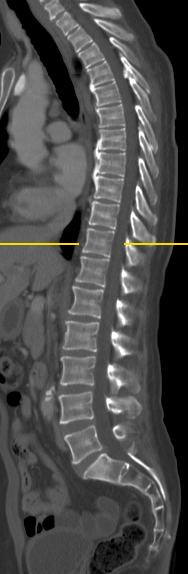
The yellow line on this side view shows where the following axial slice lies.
The slice is at T11.
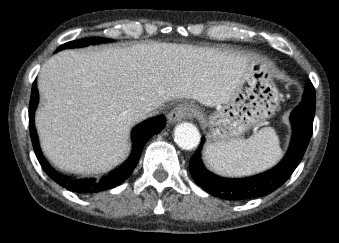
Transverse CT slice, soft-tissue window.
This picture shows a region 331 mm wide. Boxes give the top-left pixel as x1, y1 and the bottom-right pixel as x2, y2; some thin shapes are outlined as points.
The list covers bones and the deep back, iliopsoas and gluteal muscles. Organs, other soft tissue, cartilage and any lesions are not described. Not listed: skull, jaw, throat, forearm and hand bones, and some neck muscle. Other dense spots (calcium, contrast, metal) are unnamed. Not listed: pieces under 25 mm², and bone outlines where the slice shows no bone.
Part of T10: x1=154 y1=201 x2=162 y2=213. T11 vertebra at x1=134 y1=141 x2=189 y2=193. Left 6th rib: x1=275 y1=38 x2=292 y2=53. Left 7th rib: x1=310 y1=72 x2=318 y2=87. Left 8th rib at x1=313 y1=117 x2=318 y2=136. Left 9th rib: x1=287 y1=163 x2=303 y2=185. Left 10th rib: x1=234 y1=200 x2=259 y2=210. Left 11th rib: x1=180 y1=170 x2=206 y2=196. Right 6th rib at x1=57 y1=29 x2=79 y2=43. Right 7th rib: x1=30 y1=64 x2=39 y2=82. Right 8th rib at x1=22 y1=108 x2=27 y2=128. Right 9th rib at x1=30 y1=151 x2=44 y2=179. Right 10th rib: x1=63 y1=191 x2=87 y2=204. The right 11th rib is at x1=111 y1=183 x2=127 y2=193. Sternum: x1=178 y1=28 x2=186 y2=34. Left deep back muscles: x1=165 y1=192 x2=224 y2=219. The right deep back muscles are at x1=102 y1=189 x2=155 y2=213.